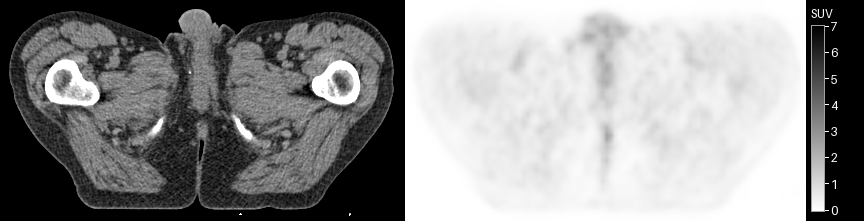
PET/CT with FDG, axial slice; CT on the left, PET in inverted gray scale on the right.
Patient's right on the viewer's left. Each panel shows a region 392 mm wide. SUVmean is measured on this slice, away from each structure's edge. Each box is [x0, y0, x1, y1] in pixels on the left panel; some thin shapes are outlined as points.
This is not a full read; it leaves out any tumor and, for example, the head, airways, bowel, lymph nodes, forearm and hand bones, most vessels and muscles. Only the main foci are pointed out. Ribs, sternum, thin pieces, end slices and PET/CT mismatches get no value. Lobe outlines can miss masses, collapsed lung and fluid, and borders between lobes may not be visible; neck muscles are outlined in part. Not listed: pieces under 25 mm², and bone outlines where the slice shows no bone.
The slice passes through the pelvis.
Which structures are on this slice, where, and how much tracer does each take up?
Structures:
- Left gluteus maximus: [237, 112, 350, 193]; SUVmean 0.5
- Right gluteus maximus: [64, 118, 160, 190]; SUVmean 0.6
- Left iliopsoas: [304, 61, 317, 73]
- Left inferior pubic (ischiopubic) ramus and ischium: [234, 115, 251, 139]
- Right inferior pubic (ischiopubic) ramus and ischium: [150, 118, 162, 134]
- Left femur: [312, 60, 359, 104]; SUVmean 0.8
- Right femur: [45, 59, 98, 105]; SUVmean 0.9